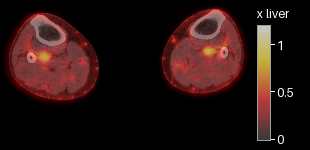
PET/CT with FDG, axial view; PET fused with CT.
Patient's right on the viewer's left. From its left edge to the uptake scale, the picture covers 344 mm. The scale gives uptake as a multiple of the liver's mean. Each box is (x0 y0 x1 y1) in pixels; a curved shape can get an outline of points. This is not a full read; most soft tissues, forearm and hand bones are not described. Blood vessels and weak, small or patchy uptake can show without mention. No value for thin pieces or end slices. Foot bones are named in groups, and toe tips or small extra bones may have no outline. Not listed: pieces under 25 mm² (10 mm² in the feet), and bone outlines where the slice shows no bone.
The slice passes through the lower legs.
On this slice:
Left fibula: (220 47 227 57)
Right fibula: (27 52 35 62)
Left tibia: (190 10 224 39); mean uptake 0.1 times the liver's
Right tibia: (31 15 65 45); mean uptake 0.1 times the liver's